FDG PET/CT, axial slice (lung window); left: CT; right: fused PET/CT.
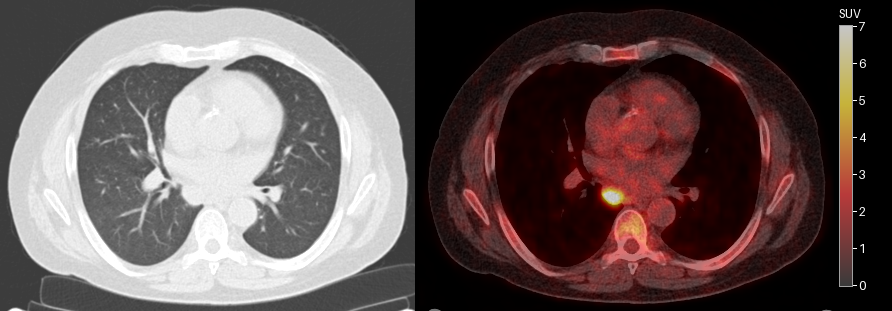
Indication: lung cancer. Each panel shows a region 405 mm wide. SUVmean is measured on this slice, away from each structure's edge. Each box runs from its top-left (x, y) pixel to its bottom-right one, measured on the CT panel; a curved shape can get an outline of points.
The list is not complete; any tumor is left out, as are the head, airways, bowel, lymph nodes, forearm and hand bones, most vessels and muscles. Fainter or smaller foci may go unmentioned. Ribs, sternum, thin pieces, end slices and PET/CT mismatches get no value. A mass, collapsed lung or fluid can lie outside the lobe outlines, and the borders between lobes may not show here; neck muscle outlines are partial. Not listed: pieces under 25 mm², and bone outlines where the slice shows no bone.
Chest.
Left lower lobe (243, 173) to (338, 258) and (254, 180) to (267, 192): SUVmean 0.6. Right lower lobe, (77, 159) to (202, 266), SUVmean 0.6. Right middle lobe (77, 62) to (209, 176): SUVmean 0.4. Left upper lobe, (223, 56) to (341, 186), SUVmean 0.4. The myocardium is at (237, 100) to (282, 146), SUVmean 1.2. The left atrium is at (187, 154) to (250, 190), SUVmean 1.6. The right atrium is at (165, 96) to (196, 149), SUVmean 1.5. The right ventricle is at (191, 76) to (262, 121), SUVmean 1.5. Aorta (196, 117) to (229, 147) and (228, 197) to (256, 227): SUVmean 1.8. Left deep back muscles (219, 260) to (259, 281): SUVmean 1.2. The right deep back muscles are at (171, 262) to (210, 286), SUVmean 1.1. Left scapula at outline (371, 174) (374, 175) (372, 185) (353, 211) (348, 213) (348, 209) (363, 180). The right scapula is at (45, 190) to (69, 223). Sternum: (182, 46) to (219, 60). Vertebrae (parts of two levels), (182, 210) to (246, 267) and (210, 262) to (218, 273), SUVmean 3.2. The right ribs are at (66, 137) to (75, 176) and outline (80, 214) (89, 220) (101, 241) (126, 270) (144, 275) (128, 275) (108, 263) (86, 235). Left ribs: (299, 65) to (319, 81) and (340, 117) to (350, 162) and outline (337, 213) (339, 221) (332, 238) (304, 266) (274, 269) (253, 262) (254, 259) (267, 260) (267, 264) (284, 262) (301, 256) (319, 241).
There is a focus of increased uptake in the chest, right of the midline, next to the right lower lobe (peak above SUV 7, the top of the scale), at (182, 187) to (210, 207).